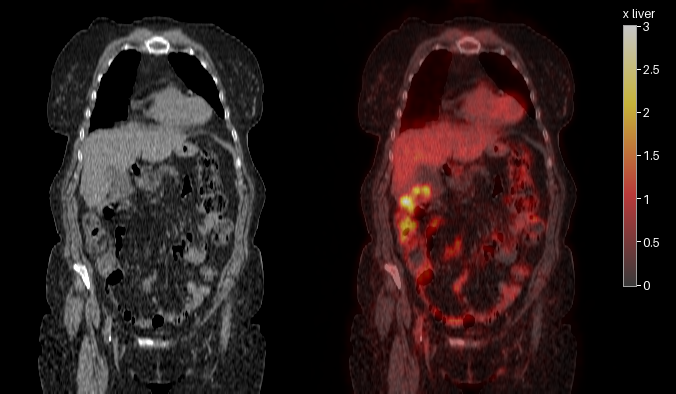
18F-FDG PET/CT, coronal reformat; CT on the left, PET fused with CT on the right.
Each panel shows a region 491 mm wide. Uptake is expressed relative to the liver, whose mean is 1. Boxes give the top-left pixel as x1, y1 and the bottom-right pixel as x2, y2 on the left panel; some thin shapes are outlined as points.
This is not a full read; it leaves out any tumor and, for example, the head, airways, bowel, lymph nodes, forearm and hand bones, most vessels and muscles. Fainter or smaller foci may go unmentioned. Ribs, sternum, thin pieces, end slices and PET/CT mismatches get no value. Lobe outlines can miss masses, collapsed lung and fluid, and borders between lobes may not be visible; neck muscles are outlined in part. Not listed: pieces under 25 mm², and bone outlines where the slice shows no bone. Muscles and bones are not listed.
The plane lies in the front part of the trunk.
Anatomy and uptake:
- Gallbladder: x1=104 y1=166 x2=132 y2=196; mean uptake 0.4 times the liver's away from the focus
- Liver: x1=80 y1=122 x2=185 y2=205; mean uptake on this slice 0.9 times the whole liver's mean outside the foci
- Right middle lobe: x1=90 y1=88 x2=132 y2=130; mean uptake 0.3 times the liver's
- Left upper lobe: outline 169,56 193,56 196,59 198,65 204,69 213,81 222,106 223,115 218,115 216,112 215,100 212,99 209,93 204,93 203,90 192,90 191,87 188,87 186,81 183,80 180,74 177,74 174,66 171,65; mean uptake 0.1 times the liver's
- Right upper lobe: x1=98 y1=50 x2=139 y2=93; mean uptake 0.2 times the liver's
- Pancreas: x1=149 y1=166 x2=176 y2=190; mean uptake 0.4 times the liver's
- Stomach: x1=175 y1=141 x2=198 y2=155; mean uptake 0.6 times the liver's
- Myocardium: x1=180 y1=97 x2=211 y2=124
- Left ventricle: x1=187 y1=103 x2=206 y2=121; mean uptake 0.9 times the liver's
- Right ventricle: x1=147 y1=84 x2=187 y2=127; mean uptake 0.7 times the liver's
- Right femoral artery: x1=104 y1=319 x2=110 y2=343
- Portal and splenic vein: x1=136 y1=153 x2=140 y2=155
There is a focus of increased uptake at the edge of the liver (peak over 3 x liver, where the scale ends), at x1=90 y1=197 x2=101 y2=209. A focus of increased uptake lies in the gallbladder, at x1=113 y1=188 x2=116 y2=193; peak uptake 2.4 times the liver's mean. There is a focus of increased uptake in the liver (peak uptake 2.2 times the liver's mean), at x1=104 y1=188 x2=107 y2=193.
Further areas of uptake in the abdomen or pelvis: x1=92 y1=225 x2=94 y2=227; peak uptake 2.0 times the liver's mean.